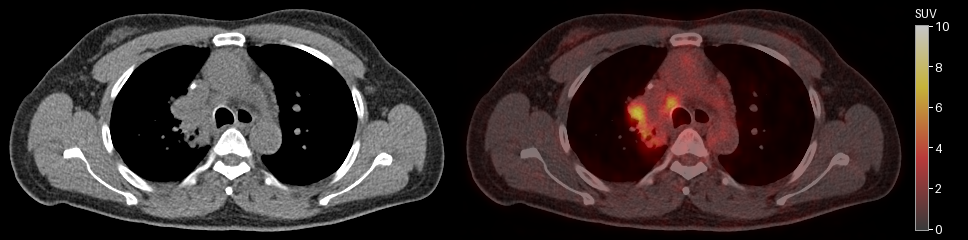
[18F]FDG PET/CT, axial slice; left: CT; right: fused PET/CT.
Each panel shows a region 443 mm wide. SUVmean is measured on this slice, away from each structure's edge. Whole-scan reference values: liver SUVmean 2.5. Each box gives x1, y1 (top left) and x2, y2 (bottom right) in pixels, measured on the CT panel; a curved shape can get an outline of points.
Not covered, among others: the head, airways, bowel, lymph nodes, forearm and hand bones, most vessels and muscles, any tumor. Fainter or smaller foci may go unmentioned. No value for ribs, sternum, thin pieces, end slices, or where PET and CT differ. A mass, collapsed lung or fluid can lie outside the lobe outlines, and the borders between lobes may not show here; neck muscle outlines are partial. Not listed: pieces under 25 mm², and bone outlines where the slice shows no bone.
The slice passes through the chest.
Outlined structures:
Lower lobe of the left lung: x1=266 y1=165 x2=318 y2=184
Upper lobe of the left lung: x1=249 y1=45 x2=356 y2=179; mean SUV 0.6, well below the liver
Upper lobe of the right lung: x1=111 y1=46 x2=207 y2=181; mean SUV 0.6, well below the liver
Aorta: x1=206 y1=55 x2=248 y2=94 and x1=249 y1=117 x2=281 y2=153; mean SUV 1.8, below the liver
Left paraspinal muscles: x1=236 y1=176 x2=272 y2=204; mean SUV 0.8
Right paraspinal muscles: x1=189 y1=174 x2=224 y2=205; mean SUV 0.8
Left scapula: outline 381,153 391,157 389,164 376,165 351,188 333,196 325,204 320,202 328,195 342,191 359,179
Right scapula: outline 71,148 80,150 96,176 111,187 131,194 136,201 128,203 121,193 100,182 79,157 65,157 64,152
Sternum: x1=213 y1=32 x2=245 y2=45
Vertebrae (parts of two levels): x1=216 y1=129 x2=247 y2=156 and x1=213 y1=163 x2=248 y2=178 and x1=226 y1=186 x2=232 y2=193; mean SUV 1.6
Right ribs: x1=111 y1=68 x2=131 y2=98 and x1=103 y1=125 x2=111 y2=151 and x1=184 y1=158 x2=213 y2=184 and x1=120 y1=166 x2=151 y2=190
Left ribs: x1=296 y1=45 x2=332 y2=65 and x1=353 y1=89 x2=362 y2=118 and x1=331 y1=143 x2=358 y2=182 and x1=263 y1=172 x2=280 y2=186
Focal uptake in the chest, right of the midline, next to the upper lobe of the right lung, at x1=170 y1=103 x2=204 y2=147: SUV up to 7.3 here. Focal uptake in the chest, right of the midline, at x1=204 y1=95 x2=221 y2=114: SUV up to 6.2 here.